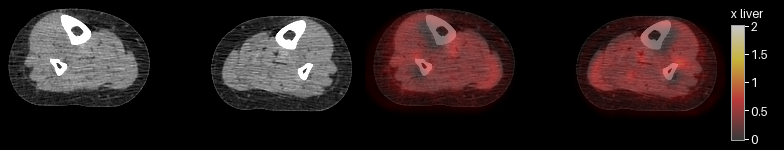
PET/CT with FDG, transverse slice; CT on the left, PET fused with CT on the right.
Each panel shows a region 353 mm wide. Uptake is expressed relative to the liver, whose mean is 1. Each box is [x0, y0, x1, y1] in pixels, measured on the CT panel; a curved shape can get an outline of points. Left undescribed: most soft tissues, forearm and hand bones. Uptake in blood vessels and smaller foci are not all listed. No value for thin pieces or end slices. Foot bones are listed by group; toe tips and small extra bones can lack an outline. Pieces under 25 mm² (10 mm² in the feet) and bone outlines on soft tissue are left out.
The slice passes through the lower legs.
Left fibula: [298, 63, 312, 79]. Right fibula: [50, 58, 66, 75]. The left tibia is at [275, 20, 305, 49], mean uptake 0.2 times the liver's. The right tibia is at [61, 15, 90, 45], mean uptake 0.2 times the liver's.